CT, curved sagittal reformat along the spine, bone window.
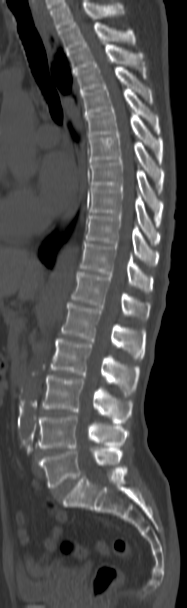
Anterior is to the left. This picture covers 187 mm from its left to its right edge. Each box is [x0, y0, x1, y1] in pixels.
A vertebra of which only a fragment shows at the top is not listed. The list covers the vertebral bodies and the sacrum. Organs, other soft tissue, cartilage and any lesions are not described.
[{"structure": "T1", "location": "[52, 6, 71, 25]"}, {"structure": "T2", "location": "[60, 26, 83, 48]"}, {"structure": "T3", "location": "[68, 48, 92, 68]"}, {"structure": "T4", "location": "[78, 68, 102, 89]"}, {"structure": "T5", "location": "[83, 90, 110, 112]"}, {"structure": "T6", "location": "[88, 112, 117, 133]"}, {"structure": "T7", "location": "[91, 137, 120, 159]"}, {"structure": "T8", "location": "[91, 163, 122, 186]"}, {"structure": "T9", "location": "[91, 191, 123, 213]"}, {"structure": "T10", "location": "[88, 216, 120, 243]"}, {"structure": "T11", "location": "[82, 245, 116, 273]"}, {"structure": "T12", "location": "[73, 274, 109, 304]"}, {"structure": "L1", "location": "[63, 305, 99, 338]"}, {"structure": "L2", "location": "[52, 340, 91, 374]"}, {"structure": "L3", "location": "[44, 375, 83, 410]"}, {"structure": "L4", "location": "[40, 417, 76, 447]"}, {"structure": "L5", "location": "[42, 451, 79, 486]"}, {"structure": "sacrum and coccyx", "location": "[62, 471, 164, 596]"}]